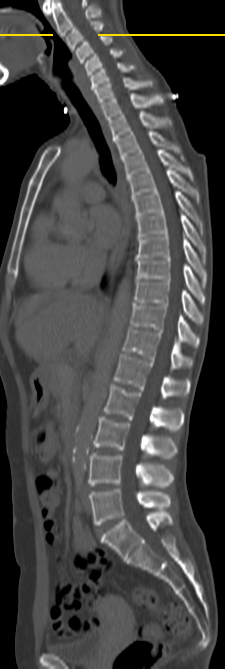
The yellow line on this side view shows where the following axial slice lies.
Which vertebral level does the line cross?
The line runs through the body of C3.
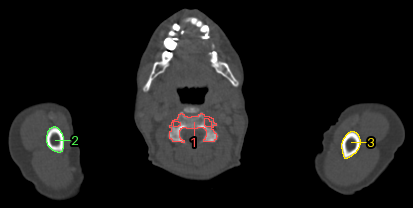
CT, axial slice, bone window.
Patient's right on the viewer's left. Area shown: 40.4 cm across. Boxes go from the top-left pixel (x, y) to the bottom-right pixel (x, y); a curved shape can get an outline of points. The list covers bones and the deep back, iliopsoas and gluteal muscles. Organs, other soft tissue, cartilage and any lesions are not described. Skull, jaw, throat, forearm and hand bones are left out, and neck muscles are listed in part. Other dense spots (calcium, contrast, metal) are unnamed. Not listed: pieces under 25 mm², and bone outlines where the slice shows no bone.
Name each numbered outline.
1: C3 vertebra
2: right humerus
3: left humerus
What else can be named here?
Part of C2: (185, 106) to (197, 112)